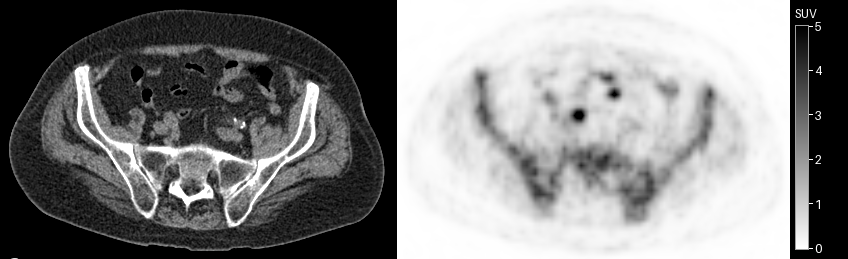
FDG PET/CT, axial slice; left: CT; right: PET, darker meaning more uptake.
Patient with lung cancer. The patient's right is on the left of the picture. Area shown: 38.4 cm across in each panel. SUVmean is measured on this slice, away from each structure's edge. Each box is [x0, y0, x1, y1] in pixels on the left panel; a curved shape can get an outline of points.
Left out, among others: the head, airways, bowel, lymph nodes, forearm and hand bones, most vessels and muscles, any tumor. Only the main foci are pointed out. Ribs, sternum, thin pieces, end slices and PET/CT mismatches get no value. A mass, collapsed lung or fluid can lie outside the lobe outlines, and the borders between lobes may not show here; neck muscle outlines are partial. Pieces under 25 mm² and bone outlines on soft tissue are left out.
The slice passes through the pelvis.
The right iliac artery is at [165, 115, 173, 123]. The left iliac vein is at [220, 129, 244, 142]. Right iliac vein: [154, 121, 167, 134]. Left deep back muscles, [192, 201, 220, 229], SUVmean 0.5. The right deep back muscles are at [158, 198, 182, 225], SUVmean 0.6. The left gluteus maximus is at outline 297,187 307,189 265,222 255,223 252,220 255,210, SUVmean 0.6. The right gluteus maximus is at [74, 172, 130, 216], SUVmean 0.6. Left gluteus medius outline 334,112 341,113 347,124 344,165 333,174 309,175 273,196 263,197 283,170 308,160 328,143: SUVmean 0.9. Right gluteus medius outline 52,103 59,106 65,134 74,143 110,163 119,172 122,185 109,182 85,166 60,162 44,149 44,113: SUVmean 0.7. Left gluteus minimus, [302, 95, 330, 155], SUVmean 0.8. Right gluteus minimus outline 71,84 77,122 96,144 96,148 75,137 69,129 63,95: SUVmean 0.8. Left iliopsoas, [249, 90, 305, 155], SUVmean 1.0. Right iliopsoas [92, 95, 144, 140]: SUVmean 0.9. Left ilium outline 310,83 318,86 314,141 306,151 278,169 255,198 251,211 238,225 230,227 224,210 227,200 255,176 261,158 277,154 298,133: SUVmean 2.6. The right ilium is at outline 78,66 88,68 89,96 96,121 109,137 131,143 135,164 154,189 157,202 152,216 146,217 136,210 129,186 109,154 78,124 75,81, SUVmean 2.7. Sacrum, [133, 145, 255, 207], SUVmean 2.5.
There is also increased uptake at [176, 110, 186, 119] (peak above SUV 5, the top of the scale), outside the named organs.